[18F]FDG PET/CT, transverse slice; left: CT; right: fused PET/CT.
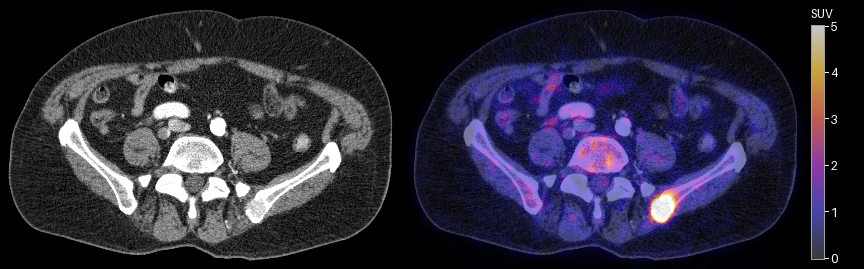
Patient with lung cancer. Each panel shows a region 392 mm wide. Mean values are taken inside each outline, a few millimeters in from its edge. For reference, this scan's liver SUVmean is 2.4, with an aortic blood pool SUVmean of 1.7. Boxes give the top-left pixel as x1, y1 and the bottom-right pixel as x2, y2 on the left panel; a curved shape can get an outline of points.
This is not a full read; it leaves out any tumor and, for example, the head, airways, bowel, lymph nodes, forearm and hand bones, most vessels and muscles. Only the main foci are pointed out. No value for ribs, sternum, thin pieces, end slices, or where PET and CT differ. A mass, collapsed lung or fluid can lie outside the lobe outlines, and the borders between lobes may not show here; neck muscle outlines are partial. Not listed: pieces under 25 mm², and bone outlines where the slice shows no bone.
Level of the iliac crests.
Left iliac artery at x1=210 y1=118 x2=225 y2=135. Right iliac artery x1=153 y1=102 x2=188 y2=118: SUVmean 1.6, below the liver. The left common iliac vein is at x1=176 y1=121 x2=189 y2=131. Right common iliac vein: x1=158 y1=121 x2=177 y2=138. Left deep back muscles x1=200 y1=204 x2=243 y2=240: SUVmean 0.6. The right deep back muscles are at x1=138 y1=195 x2=186 y2=238, SUVmean 0.8. Left gluteus medius x1=270 y1=172 x2=331 y2=214: SUVmean 1.0. Right gluteus medius, outline 67,152 75,153 109,185 114,195 111,201 99,197 73,172 64,157, SUVmean 0.9. Left psoas x1=232 y1=133 x2=268 y2=169: SUVmean 1.1. The right psoas is at x1=124 y1=130 x2=157 y2=163, SUVmean 1.0. Right iliacus: x1=99 y1=156 x2=118 y2=171. The left ilium is at outline 329,142 334,142 339,150 340,161 334,171 324,169 293,186 272,202 259,221 250,220 246,210 256,193 302,173 320,157, SUVmean 1.2 away from the focus. The right ilium is at outline 69,119 77,122 89,151 112,172 131,181 132,195 137,204 131,214 121,211 109,182 68,144 59,141 59,130, SUVmean 1.4. Sacrum at x1=236 y1=182 x2=248 y2=195 and x1=213 y1=178 x2=225 y2=187 and x1=140 y1=175 x2=149 y2=186. Vertebra x1=164 y1=138 x2=222 y2=172 and x1=160 y1=182 x2=186 y2=201 and x1=203 y1=185 x2=226 y2=200 and x1=189 y1=199 x2=195 y2=217: SUVmean 2.0.
There is a focus of increased uptake in the left ilium (peak above SUV 5, the top of the scale), at x1=246 y1=194 x2=269 y2=221.